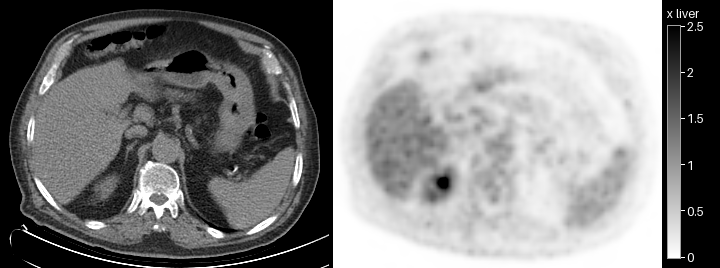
[18F]FDG PET/CT, transverse slice; CT on the left, PET in inverted gray scale on the right.
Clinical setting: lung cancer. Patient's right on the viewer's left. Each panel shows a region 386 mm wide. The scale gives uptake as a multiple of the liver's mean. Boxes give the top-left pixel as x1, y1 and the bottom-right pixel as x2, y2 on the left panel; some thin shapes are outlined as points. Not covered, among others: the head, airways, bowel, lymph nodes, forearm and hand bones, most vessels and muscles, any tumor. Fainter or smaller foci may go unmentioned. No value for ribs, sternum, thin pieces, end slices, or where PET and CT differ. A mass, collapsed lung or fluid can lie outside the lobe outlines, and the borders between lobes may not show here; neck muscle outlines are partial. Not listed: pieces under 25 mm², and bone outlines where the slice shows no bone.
The slice passes through the abdomen.
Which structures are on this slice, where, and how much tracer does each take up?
Outlined structures:
Right adrenal: x1=126 y1=141 x2=135 y2=156
Right kidney: x1=96 y1=176 x2=116 y2=197; above the display maximum of 2.5 x liver
Liver: x1=34 y1=59 x2=156 y2=203 and x1=133 y1=104 x2=152 y2=121; here 1.0 times the whole liver's mean
Pancreas: x1=168 y1=90 x2=193 y2=100
Spleen: x1=208 y1=148 x2=294 y2=229; about 0.7 x liver
Stomach with its contents: x1=142 y1=52 x2=254 y2=150; about 0.3 x liver
Aorta: x1=151 y1=135 x2=180 y2=162; about 0.9 x liver
IVC: x1=125 y1=125 x2=147 y2=138
Portal or splenic vein: x1=119 y1=109 x2=127 y2=117
Left paraspinal muscles: x1=164 y1=216 x2=208 y2=245; about 0.4 x liver
Right paraspinal muscles: x1=105 y1=213 x2=153 y2=240; about 0.5 x liver
Vertebra: x1=139 y1=163 x2=178 y2=217; about 0.8 x liver
Right ribs: x1=40 y1=77 x2=51 y2=94 and x1=27 y1=118 x2=33 y2=141 and x1=35 y1=178 x2=58 y2=209 and x1=129 y1=191 x2=140 y2=211 and x1=86 y1=222 x2=104 y2=228
Left ribs: x1=290 y1=100 x2=299 y2=127 and x1=293 y1=156 x2=301 y2=184 and x1=179 y1=195 x2=182 y2=202 and x1=248 y1=216 x2=275 y2=234 and x1=207 y1=228 x2=223 y2=237
Increased uptake in or close to the right kidney lies at x1=103 y1=176 x2=115 y2=189; peak above the display maximum of 2.5 x liver.